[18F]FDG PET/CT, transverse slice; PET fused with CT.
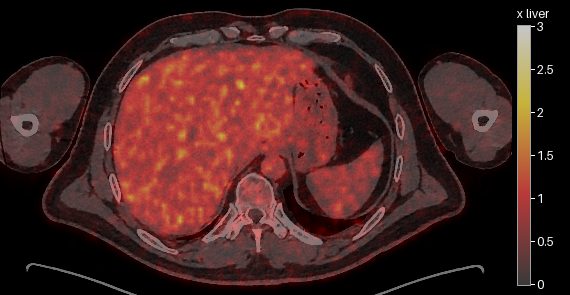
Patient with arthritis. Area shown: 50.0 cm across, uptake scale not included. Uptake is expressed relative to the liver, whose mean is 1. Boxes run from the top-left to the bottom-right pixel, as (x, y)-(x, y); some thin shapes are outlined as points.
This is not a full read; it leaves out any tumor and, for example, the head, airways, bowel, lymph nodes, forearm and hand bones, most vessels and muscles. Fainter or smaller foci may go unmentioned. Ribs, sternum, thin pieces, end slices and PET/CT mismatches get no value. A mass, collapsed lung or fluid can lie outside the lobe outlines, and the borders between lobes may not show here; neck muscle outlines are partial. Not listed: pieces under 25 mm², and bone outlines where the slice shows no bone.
Lower chest and upper abdomen.
Liver, (113, 44)-(314, 234), mean uptake on this slice 1.0 times the whole liver's mean. The left lower lobe is at outline (287, 187) (292, 187) (297, 205) (312, 215) (330, 219) (364, 217) (335, 234) (308, 231) (285, 200). Right lower lobe: (187, 225)-(211, 238). Spleen, (307, 141)-(384, 217), mean uptake 0.7 times the liver's. The stomach is at (273, 69)-(338, 171), mean uptake 0.7 times the liver's. Aorta, (261, 155)-(284, 178), mean uptake 0.9 times the liver's. The inferior vena cava is at (232, 152)-(240, 162). The left deep back muscles are at (261, 231)-(314, 263), mean uptake 0.3 times the liver's. Right deep back muscles (198, 233)-(253, 263): mean uptake 0.2 times the liver's. The left humerus is at (473, 109)-(498, 132), mean uptake 0.1 times the liver's. Right humerus (10, 113)-(37, 137): mean uptake 0.2 times the liver's. Sternum at (251, 36)-(263, 39). Vertebrae (parts of two levels), (226, 173)-(286, 238) and (253, 230)-(260, 252), mean uptake 0.6 times the liver's. Right ribs: (120, 61)-(142, 92) and (104, 122)-(111, 149) and (109, 173)-(119, 201) and outline (230, 205) (233, 205) (236, 215) (227, 224) (224, 235) (203, 242) (201, 239) (218, 224) and (137, 228)-(177, 253). Left ribs at (375, 65)-(391, 90) and (395, 114)-(404, 138) and (394, 156)-(402, 181) and outline (278, 204) (292, 224) (323, 242) (306, 243) (287, 230) (275, 215) and (354, 207)-(384, 238).